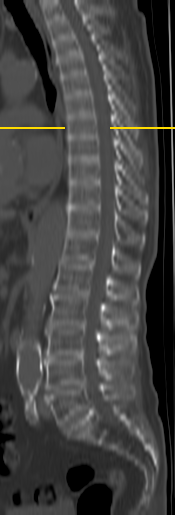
Sagittal CT along the spine; the yellow line, broken over the vertebra, marks the level of the next picture.
The line runs through the body of T7.
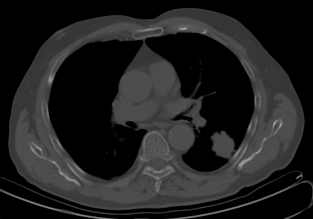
Axial CT, bone window.
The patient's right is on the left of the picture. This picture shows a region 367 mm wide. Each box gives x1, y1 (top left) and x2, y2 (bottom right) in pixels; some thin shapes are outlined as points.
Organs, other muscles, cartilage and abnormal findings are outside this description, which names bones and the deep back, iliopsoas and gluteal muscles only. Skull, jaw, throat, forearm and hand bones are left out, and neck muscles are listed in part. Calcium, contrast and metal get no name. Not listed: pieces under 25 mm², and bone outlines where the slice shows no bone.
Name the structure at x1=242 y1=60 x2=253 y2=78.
Left rib 4.
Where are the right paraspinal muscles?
At x1=128 y1=177 x2=153 y2=194.
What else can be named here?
Left rib 7: x1=231 y1=145 x2=246 y2=167
T7: x1=143 y1=131 x2=170 y2=161 and x1=143 y1=167 x2=173 y2=179
Part of T6: x1=156 y1=179 x2=160 y2=190
Right rib 5: x1=42 y1=105 x2=48 y2=125
Left rib 6: x1=248 y1=120 x2=256 y2=134
Right scapula: outline 31,143 38,146 46,158 54,161 65,174 76,180 78,184 63,176 56,165 51,161 35,154 30,147
Left rib 5: x1=255 y1=94 x2=260 y2=108
Right rib 6: x1=51 y1=138 x2=62 y2=153
Right rib 4: x1=48 y1=56 x2=64 y2=84
Right rib 7: x1=69 y1=163 x2=87 y2=181
Left scapula: outline 278,119 281,120 281,126 263,142 261,149 239,168 238,165 242,160 259,149 263,139 270,134 274,121
Left paraspinal muscles: x1=163 y1=176 x2=193 y2=192
Sternum: x1=133 y1=27 x2=163 y2=38